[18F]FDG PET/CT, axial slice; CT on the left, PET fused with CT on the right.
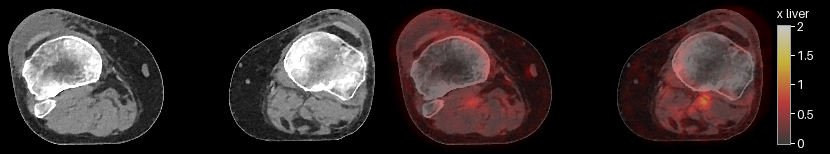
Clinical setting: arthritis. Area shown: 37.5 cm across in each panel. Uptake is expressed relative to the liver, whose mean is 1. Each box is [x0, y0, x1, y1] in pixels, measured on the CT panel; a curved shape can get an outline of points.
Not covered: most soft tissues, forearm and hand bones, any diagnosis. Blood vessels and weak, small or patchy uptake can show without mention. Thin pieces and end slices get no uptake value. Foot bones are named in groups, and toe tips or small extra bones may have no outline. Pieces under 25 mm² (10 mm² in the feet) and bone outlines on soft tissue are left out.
Level of the knees.
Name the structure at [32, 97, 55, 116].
Right fibula, mean uptake 0.1 times the liver's.
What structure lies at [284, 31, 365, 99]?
Left tibia, mean uptake 0.1 times the liver's.
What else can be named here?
Right tibia: [22, 36, 101, 96]; mean uptake 0.1 times the liver's